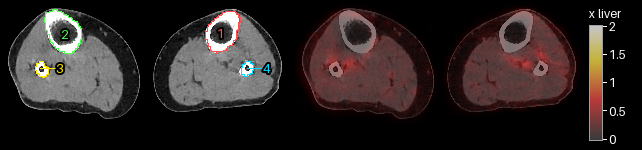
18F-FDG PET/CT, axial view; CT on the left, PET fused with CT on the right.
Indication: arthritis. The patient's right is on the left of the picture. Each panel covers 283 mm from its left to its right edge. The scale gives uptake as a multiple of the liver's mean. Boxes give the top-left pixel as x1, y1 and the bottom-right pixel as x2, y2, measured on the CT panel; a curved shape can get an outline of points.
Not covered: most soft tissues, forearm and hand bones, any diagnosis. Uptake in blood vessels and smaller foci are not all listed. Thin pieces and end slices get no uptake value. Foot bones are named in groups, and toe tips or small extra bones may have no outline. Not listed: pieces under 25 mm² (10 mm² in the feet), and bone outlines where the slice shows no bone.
Lower legs.
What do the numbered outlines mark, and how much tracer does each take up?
1: left tibia, about 0.1 x liver
2: right tibia, about 0.1 x liver
3: right fibula
4: left fibula